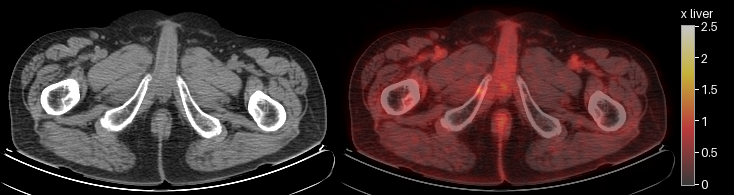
18F-FDG PET/CT, transverse slice; left: CT; right: fused PET/CT.
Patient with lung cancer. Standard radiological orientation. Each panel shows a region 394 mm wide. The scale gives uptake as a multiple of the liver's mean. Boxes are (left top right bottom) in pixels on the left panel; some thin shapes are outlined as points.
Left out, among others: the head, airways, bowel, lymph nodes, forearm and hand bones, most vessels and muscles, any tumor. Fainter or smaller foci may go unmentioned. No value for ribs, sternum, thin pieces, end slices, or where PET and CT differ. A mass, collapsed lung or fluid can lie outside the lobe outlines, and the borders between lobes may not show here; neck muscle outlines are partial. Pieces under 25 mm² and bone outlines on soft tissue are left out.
Pelvic level.
Structures:
- Left gluteus maximus: (188 134 282 169); mean uptake 0.3 times the liver's
- Right gluteus maximus: (39 123 132 169); mean uptake 0.4 times the liver's
- Left iliopsoas: (248 77 261 92)
- Right iliopsoas: (72 68 82 81)
- Left inferior pubic (ischiopubic) ramus and ischium: outline 178,76 200,110 219,122 219,133 204,137 193,127 177,85; mean uptake 0.2 times the liver's
- Right inferior pubic (ischiopubic) ramus and ischium: outline 147,75 150,79 131,120 119,130 105,128 101,120 106,112 123,105 132,97; mean uptake 0.3 times the liver's
- Left femur: (248 91 285 131); mean uptake 0.3 times the liver's
- Right femur: (40 79 79 115); mean uptake 0.4 times the liver's